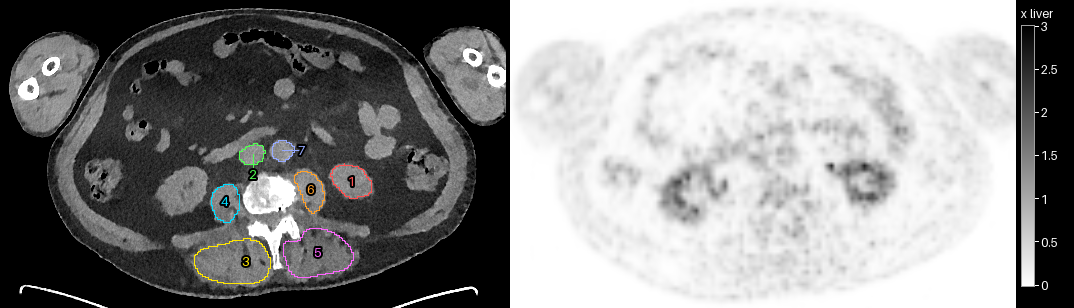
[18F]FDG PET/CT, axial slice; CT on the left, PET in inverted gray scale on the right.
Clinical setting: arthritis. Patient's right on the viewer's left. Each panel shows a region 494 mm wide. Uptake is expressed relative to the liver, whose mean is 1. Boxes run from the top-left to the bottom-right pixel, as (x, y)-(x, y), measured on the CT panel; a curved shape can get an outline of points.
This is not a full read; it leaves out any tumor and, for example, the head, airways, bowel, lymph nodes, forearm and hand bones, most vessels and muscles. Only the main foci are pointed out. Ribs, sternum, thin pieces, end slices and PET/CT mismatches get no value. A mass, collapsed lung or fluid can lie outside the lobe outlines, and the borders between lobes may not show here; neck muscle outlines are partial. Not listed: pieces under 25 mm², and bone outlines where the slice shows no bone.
The slice passes through the abdomen.
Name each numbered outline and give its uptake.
1: left kidney
2: inferior vena cava, mean uptake 0.7 times the liver's
3: right deep back muscles, mean uptake 0.3 times the liver's
4: right psoas, mean uptake 0.2 times the liver's
5: left deep back muscles, mean uptake 0.3 times the liver's
6: left psoas, mean uptake 0.2 times the liver's
7: aorta, mean uptake 0.6 times the liver's
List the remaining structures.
Right kidney: (157, 168)-(206, 213)
Vertebrae (parts of two levels): (243, 174)-(294, 213) and outline (283, 218) (290, 221) (293, 237) (287, 230) (282, 232) (277, 246) (281, 267) (274, 268) (268, 240) (261, 234) (251, 234) (252, 226) (259, 223) (271, 234) and (289, 218)-(299, 237); mean uptake 0.7 times the liver's
Increased uptake in or close to the left kidney lies at (352, 164)-(357, 169); peak uptake 2.6 times the liver's mean.